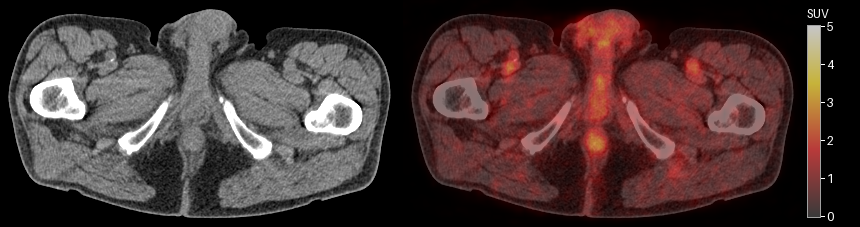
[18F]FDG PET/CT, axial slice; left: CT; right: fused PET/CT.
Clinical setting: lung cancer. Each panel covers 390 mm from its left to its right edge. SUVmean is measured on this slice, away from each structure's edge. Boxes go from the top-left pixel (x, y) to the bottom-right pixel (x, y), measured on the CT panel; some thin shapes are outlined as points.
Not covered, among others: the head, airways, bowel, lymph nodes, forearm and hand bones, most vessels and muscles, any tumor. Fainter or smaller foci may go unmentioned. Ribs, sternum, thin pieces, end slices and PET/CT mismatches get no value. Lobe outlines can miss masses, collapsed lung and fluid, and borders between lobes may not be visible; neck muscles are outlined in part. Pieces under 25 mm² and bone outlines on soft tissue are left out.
Pelvis.
Left gluteus maximus, (221, 145) to (361, 206), SUVmean 0.7. The right gluteus maximus is at (28, 127) to (150, 198), SUVmean 0.7. Left inferior pubic (ischiopubic) ramus and ischium outline (220, 98) (233, 106) (234, 113) (248, 129) (270, 141) (267, 156) (257, 159) (240, 142): SUVmean 0.7. Right inferior pubic (ischiopubic) ramus and ischium, outline (163, 103) (167, 103) (167, 108) (153, 133) (138, 149) (126, 153) (120, 146) (120, 138) (139, 129), SUVmean 0.7. Left femur (305, 93) to (362, 135): SUVmean 0.6. The right femur is at (30, 77) to (84, 119), SUVmean 0.4.